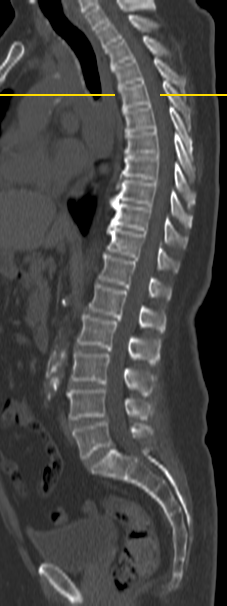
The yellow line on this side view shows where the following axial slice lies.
Level: T5.
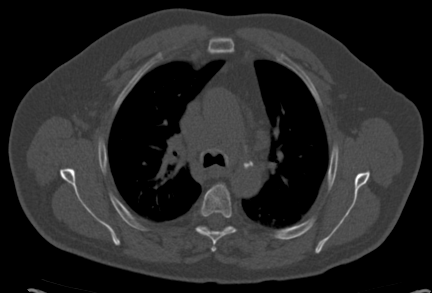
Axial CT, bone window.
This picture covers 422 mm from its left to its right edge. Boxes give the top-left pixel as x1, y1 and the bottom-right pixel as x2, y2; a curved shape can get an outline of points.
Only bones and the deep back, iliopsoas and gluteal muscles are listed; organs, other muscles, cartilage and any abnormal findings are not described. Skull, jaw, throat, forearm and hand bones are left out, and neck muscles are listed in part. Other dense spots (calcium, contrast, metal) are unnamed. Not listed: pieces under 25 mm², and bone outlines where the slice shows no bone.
Structures:
T5: x1=201 y1=184 x2=231 y2=217 and x1=195 y1=226 x2=236 y2=243
Left rib 3: outline 283,55 307,76 318,93 321,106 315,100 306,82 293,69 280,61
Left rib 4: x1=328 y1=147 x2=338 y2=191
Left rib 5: x1=274 y1=219 x2=313 y2=238
Right rib 3: outline 158,53 160,57 154,58 153,63 134,82 120,101 116,111 114,111 115,102 121,92 128,86 132,78
Right rib 4: x1=98 y1=141 x2=107 y2=174
Right rib 5: outline 111,195 124,206 138,224 147,229 138,229 129,225 112,203
Sternum: x1=208 y1=37 x2=233 y2=52
Left scapula: outline 361,172 368,172 369,176 358,189 353,206 321,249 316,251 318,243 332,231 351,205 354,197 354,180
Right scapula: outline 64,168 71,168 74,171 80,198 113,230 118,243 113,241 107,228 83,206 74,188 61,176 60,170
Left paraspinal muscles: x1=220 y1=235 x2=261 y2=255
Right paraspinal muscles: x1=168 y1=233 x2=208 y2=254